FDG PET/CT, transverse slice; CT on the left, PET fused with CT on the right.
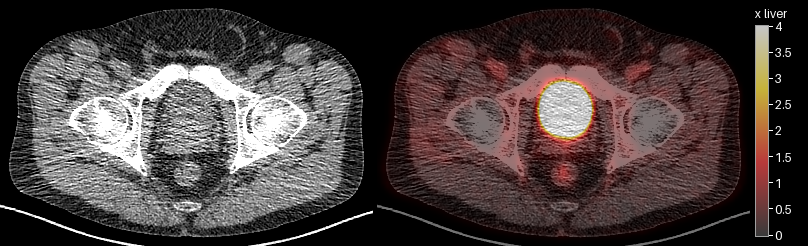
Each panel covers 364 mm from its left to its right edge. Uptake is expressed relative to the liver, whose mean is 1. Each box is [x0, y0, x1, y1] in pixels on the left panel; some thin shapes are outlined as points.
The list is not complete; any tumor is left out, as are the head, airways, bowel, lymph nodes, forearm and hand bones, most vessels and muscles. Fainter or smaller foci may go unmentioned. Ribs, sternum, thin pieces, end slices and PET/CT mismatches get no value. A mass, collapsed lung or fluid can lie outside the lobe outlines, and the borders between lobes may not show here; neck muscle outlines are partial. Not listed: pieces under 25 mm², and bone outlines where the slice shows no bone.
Pelvis.
| Structure | Location | Uptake |
|---|---|---|
| bladder | [167, 84, 210, 113] | peak above the display maximum of 4 x liver |
| left femoral artery | [262, 61, 272, 71] | - |
| right femoral artery | [110, 60, 118, 69] | - |
| left femoral vein | [249, 64, 263, 79] | - |
| right femoral vein | [118, 63, 131, 76] | - |
| left gluteus maximus | [202, 152, 338, 225] | about 0.2 x liver |
| right gluteus maximus | [38, 147, 171, 223] | about 0.2 x liver |
| left gluteus medius | [304, 141, 332, 163] | - |
| right gluteus medius | [35, 101, 61, 153] | about 0.5 x liver |
| left gluteus minimus | [293, 134, 311, 154] | - |
| right gluteus minimus | [58, 127, 77, 146] | - |
| left iliopsoas muscle | [270, 67, 301, 99] | about 0.3 x liver |
| right iliopsoas muscle | [84, 66, 109, 88] | about 0.3 x liver |
| left pelvic bone | outline 198,66 215,67 230,83 260,97 257,106 250,108 244,118 246,129 262,140 280,144 277,151 230,173 238,150 235,107 229,100 218,96 207,81 190,76 | about 0.5 x liver |
| right pelvic bone | outline 172,64 183,67 186,75 170,77 158,96 147,100 141,110 142,174 120,157 102,151 99,144 115,140 132,128 132,114 119,103 119,95 141,86 159,70 | about 0.5 x liver |
| coccyx or lowest sacrum | [176, 201, 200, 210] | - |
| left femur | [251, 96, 308, 146] | about 0.1 x liver |
| right femur | [64, 96, 127, 146] | about 0.2 x liver |
On PET there is increased uptake at [160, 79, 216, 139], in or next to the bladder (peak above the display maximum of 4 x liver). The bladder's area of uptake on PET is larger than its outline on the CT.